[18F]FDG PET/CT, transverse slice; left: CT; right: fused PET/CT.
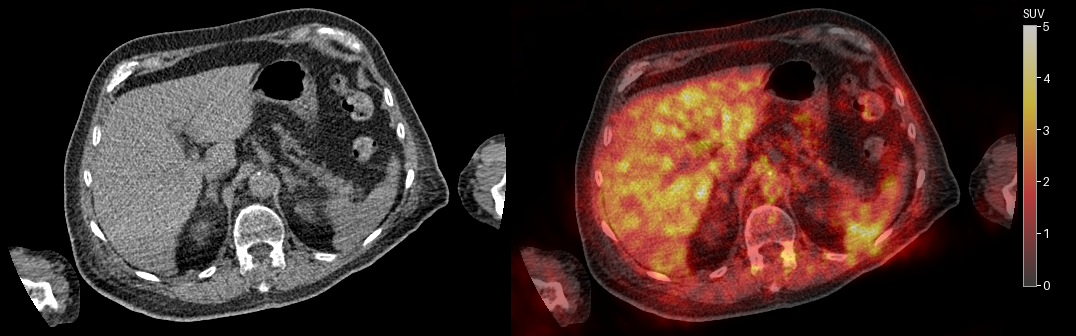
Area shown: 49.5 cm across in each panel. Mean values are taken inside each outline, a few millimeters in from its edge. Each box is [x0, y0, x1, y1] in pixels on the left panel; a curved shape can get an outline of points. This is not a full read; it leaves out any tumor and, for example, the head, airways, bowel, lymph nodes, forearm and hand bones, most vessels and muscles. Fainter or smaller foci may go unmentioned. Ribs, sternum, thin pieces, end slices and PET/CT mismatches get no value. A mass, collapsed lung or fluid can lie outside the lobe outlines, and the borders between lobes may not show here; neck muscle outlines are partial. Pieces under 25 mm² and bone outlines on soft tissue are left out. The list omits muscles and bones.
Abdomen.
The left adrenal gland is at [281, 167, 306, 190]. The right adrenal gland is at [206, 182, 218, 203]. Left kidney at [299, 204, 314, 221]. The right kidney is at [193, 222, 206, 241]. The liver is at [93, 64, 255, 273], SUVmean 2.6. The pancreas is at [303, 159, 352, 196] and [273, 124, 298, 149], SUVmean 1.2, below the liver. Spleen [326, 161, 399, 250]: SUVmean 2.5, similar to the liver. Stomach [249, 59, 317, 121]: SUVmean 0.4, well below the liver. The aorta is at [249, 170, 277, 196], SUVmean 2.4, similar to the liver. The inferior vena cava is at [206, 164, 229, 180]. Portal and splenic vein: [187, 150, 198, 163] and [287, 154, 303, 167].